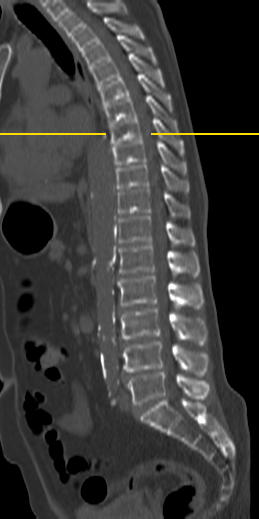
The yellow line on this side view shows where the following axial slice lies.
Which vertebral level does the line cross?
The line runs through the body of T8.
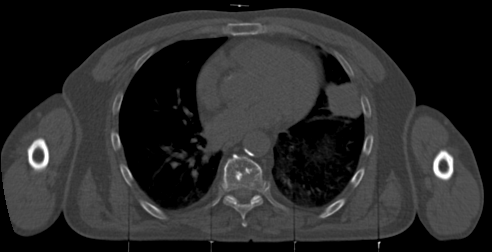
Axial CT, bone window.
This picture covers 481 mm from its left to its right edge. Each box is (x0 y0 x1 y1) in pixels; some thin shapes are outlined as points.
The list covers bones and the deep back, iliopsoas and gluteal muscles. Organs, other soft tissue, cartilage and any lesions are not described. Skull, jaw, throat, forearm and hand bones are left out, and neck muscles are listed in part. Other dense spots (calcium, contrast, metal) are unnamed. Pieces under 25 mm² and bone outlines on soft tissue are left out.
Structures:
- T8 vertebra: (223 154 265 191) and (223 198 262 217)
- Left 4th rib: (335 52 353 76)
- Left 5th rib: (361 97 370 117)
- Left 6th rib: (363 135 371 154)
- Left 7th rib: (351 169 364 187)
- Left 8th rib: (320 200 344 217)
- Left 9th rib: (263 185 285 209)
- Right 4th rib: (134 49 153 70)
- Right 5th rib: (112 94 122 114)
- Right 6th rib: (112 132 120 150)
- Right 7th rib: (120 165 133 187)
- Right 8th rib: (141 202 166 217)
- Right 9th rib: (212 187 223 204)
- Sternum: (225 23 262 35)
- Left humerus: (433 149 453 181)
- Right humerus: (27 137 49 172)
- Left deep back muscles: (249 209 293 230)
- Right deep back muscles: (194 209 237 228)